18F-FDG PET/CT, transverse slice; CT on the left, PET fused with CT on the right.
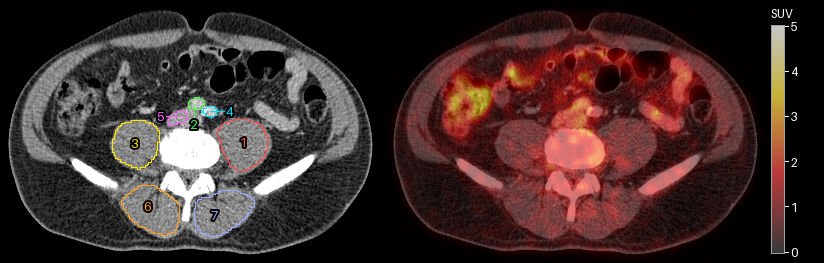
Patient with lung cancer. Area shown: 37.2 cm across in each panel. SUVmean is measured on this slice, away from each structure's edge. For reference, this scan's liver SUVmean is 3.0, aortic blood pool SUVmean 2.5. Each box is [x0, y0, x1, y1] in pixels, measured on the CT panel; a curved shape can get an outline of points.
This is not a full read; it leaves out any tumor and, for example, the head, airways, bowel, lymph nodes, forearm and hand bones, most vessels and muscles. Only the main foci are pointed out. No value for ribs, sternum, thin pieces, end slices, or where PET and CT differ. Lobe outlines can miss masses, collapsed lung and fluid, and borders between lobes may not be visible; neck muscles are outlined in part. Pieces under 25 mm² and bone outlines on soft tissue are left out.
Lower abdomen, at the iliac crests.
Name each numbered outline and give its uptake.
1: left psoas, SUVmean about 0.9
2: right common iliac artery
3: right psoas, SUVmean about 0.9
4: left common iliac artery
5: right common iliac vein
6: right deep back muscles, SUVmean about 0.8
7: left deep back muscles, SUVmean about 1.0
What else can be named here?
Left ilium: outline 309,154 316,156 307,169 268,193 260,195 255,192 258,183; SUVmean about 1.3
Right ilium: outline 71,157 116,182 116,189 108,189 86,178 72,165
Vertebrae (parts of two levels): [160, 130, 219, 167] and [160, 171, 177, 189] and [200, 174, 214, 190] and [168, 179, 184, 195] and outline 198,179 204,180 207,192 197,193 191,197 188,202 188,209 190,210 188,211 188,219 183,219 186,196; SUVmean about 2.0